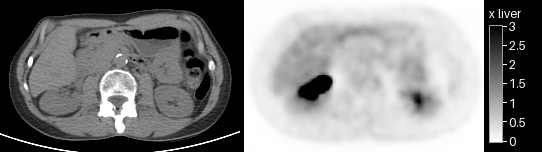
[18F]FDG PET/CT, axial slice; left: CT; right: PET, darker meaning more uptake.
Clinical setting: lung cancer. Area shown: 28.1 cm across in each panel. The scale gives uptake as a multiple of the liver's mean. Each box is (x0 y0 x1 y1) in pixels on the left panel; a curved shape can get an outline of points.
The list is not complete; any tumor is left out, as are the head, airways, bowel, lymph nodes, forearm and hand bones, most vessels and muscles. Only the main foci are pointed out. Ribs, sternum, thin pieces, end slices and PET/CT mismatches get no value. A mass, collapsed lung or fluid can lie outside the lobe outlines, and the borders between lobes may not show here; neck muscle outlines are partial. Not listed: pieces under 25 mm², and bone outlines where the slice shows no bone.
Abdomen.
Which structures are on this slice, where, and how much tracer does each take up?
Outlined structures:
Left kidney: (155 86 193 115); mean uptake 1.4 times the liver's
Right kidney: (40 88 77 113); mean uptake 1.6 times the liver's
Liver: (29 24 77 95) and (140 23 163 29); mean uptake on this slice 1.1 times the whole liver's mean
Pancreas: (89 43 113 63)
Aorta: (113 54 127 67)
Inferior vena cava: (96 61 109 70)
Left deep back muscles: (126 110 178 136); mean uptake 0.3 times the liver's
Right deep back muscles: (59 111 113 135); mean uptake 0.4 times the liver's
Left psoas: (137 74 151 103); mean uptake 0.3 times the liver's
Right psoas: (83 76 97 103); mean uptake 0.5 times the liver's
Vertebrae (parts of two levels): (98 70 136 116) and (104 108 112 115) and (115 108 130 132); mean uptake 0.7 times the liver's
Increased uptake in or close to the left kidney lies at (169 93 179 106); peak over 3 x liver, where the scale ends. On PET there is increased uptake at (53 75 88 101), in or next to the right kidney (peak over 3 x liver, where the scale ends).